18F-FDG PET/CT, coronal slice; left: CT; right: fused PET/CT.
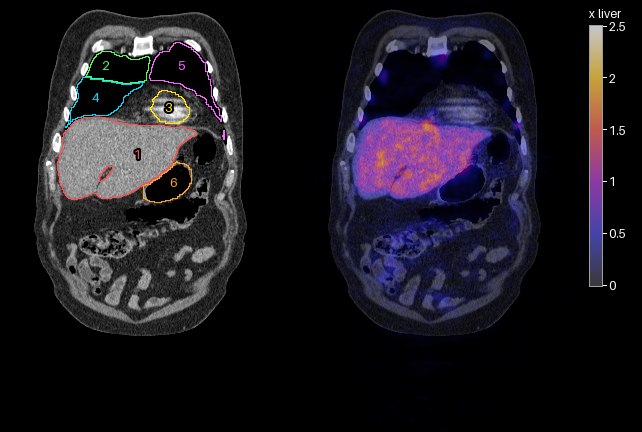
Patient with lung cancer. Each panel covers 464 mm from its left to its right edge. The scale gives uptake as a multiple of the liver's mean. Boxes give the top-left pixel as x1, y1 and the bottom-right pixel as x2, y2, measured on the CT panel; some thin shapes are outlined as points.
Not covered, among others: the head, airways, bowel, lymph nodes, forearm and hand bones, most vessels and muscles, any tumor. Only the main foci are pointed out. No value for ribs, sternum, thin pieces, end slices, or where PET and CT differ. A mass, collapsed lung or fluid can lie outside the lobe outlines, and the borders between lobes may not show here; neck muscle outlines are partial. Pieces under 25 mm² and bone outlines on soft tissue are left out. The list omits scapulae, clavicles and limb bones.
The plane lies in the front part of the trunk.
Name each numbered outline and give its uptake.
1: liver, mean uptake on this slice 1.0 times the whole liver's mean
2: right upper lobe, mean uptake 0.1 times the liver's
3: right ventricle, mean uptake 0.2 times the liver's
4: right middle lobe, mean uptake 0.1 times the liver's
5: left upper lobe, mean uptake 0.1 times the liver's
6: stomach, mean uptake 0.3 times the liver's
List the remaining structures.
Sternum: x1=133 y1=36 x2=152 y2=55
Right ribs: x1=93 y1=40 x2=102 y2=50 and x1=82 y1=62 x2=87 y2=75 and x1=71 y1=86 x2=76 y2=99 and x1=63 y1=107 x2=69 y2=119 and x1=53 y1=133 x2=60 y2=151
Left ribs: x1=184 y1=39 x2=199 y2=50 and x1=206 y1=61 x2=211 y2=72 and x1=212 y1=87 x2=216 y2=100 and x1=222 y1=109 x2=226 y2=121 and x1=227 y1=135 x2=231 y2=153